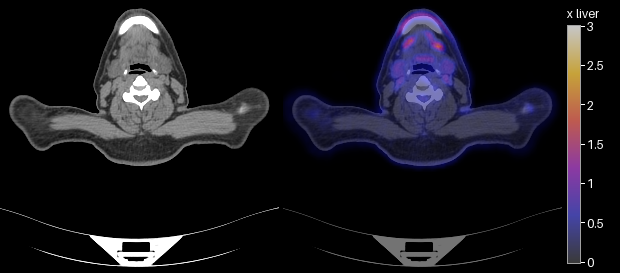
FDG PET/CT, transverse slice; CT on the left, PET fused with CT on the right.
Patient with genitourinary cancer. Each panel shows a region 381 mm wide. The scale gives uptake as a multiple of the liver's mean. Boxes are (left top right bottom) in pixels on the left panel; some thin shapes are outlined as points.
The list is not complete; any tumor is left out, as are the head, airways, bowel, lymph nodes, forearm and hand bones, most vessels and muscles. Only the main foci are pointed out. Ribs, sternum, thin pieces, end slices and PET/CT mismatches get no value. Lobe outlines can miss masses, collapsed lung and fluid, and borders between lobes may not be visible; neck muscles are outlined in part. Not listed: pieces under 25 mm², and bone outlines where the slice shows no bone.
Level of the middle cervical spine.
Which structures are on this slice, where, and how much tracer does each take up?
On this slice:
- Cervical vertebrae (parts of two levels): (133 76 147 85) and outline 148,85 151,91 156,89 159,95 155,99 151,98 146,101 141,109 133,101 123,99 123,94 128,94 131,86 140,91
A focus of increased uptake lies at the level of the middle of the neck, over 4 cm in front of the spine, at (124 39 129 43); peak uptake 1.6 times the liver's mean.